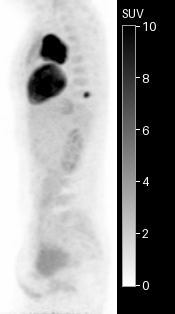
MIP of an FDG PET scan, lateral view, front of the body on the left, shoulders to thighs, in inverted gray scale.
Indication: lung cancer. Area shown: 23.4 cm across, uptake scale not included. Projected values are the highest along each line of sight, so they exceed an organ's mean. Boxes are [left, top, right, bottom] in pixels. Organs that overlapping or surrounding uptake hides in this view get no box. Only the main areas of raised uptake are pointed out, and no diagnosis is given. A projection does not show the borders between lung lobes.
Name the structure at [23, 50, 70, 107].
Heart, peak above the display maximum of SUV 10.
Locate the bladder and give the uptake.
At [32, 244, 69, 281]; SUV up to 4.2 here.
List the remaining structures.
Kidney region: [48, 127, 88, 183]; SUV up to 4.1 here
Increased uptake at the level of the chest covers [28, 32, 70, 65] (peak above the display maximum of SUV 10). Focal uptake at the level of the chest, at [82, 90, 91, 99]: SUV up to 9.0 here.